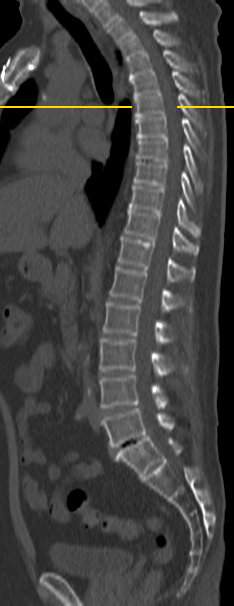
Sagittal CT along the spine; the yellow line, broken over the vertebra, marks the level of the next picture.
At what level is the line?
The slice is at T6.
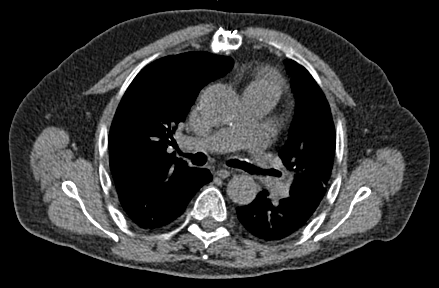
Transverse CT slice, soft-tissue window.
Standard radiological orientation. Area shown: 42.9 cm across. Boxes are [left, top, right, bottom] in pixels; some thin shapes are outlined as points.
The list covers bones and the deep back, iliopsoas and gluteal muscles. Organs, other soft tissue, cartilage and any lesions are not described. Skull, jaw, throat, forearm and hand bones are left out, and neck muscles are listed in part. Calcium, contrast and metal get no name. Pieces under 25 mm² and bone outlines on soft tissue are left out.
On this slice:
T6 vertebra: [192, 188, 225, 221] and [188, 225, 228, 245]
Left 3rd rib: [294, 56, 320, 85]
Left 4th rib: [337, 122, 342, 161]
Left 5th rib: [328, 177, 339, 202]
Left 6th rib: [295, 214, 324, 244]
Right 3rd rib: [120, 56, 156, 96]
Right 4th rib: [100, 128, 106, 155]
Right 5th rib: [100, 166, 110, 193]
Right 6th rib: [109, 206, 131, 235]
Right 7th rib: [156, 229, 178, 238] and [183, 215, 190, 225]
Sternum: [212, 28, 241, 51]
Left scapula: outline 362,187 368,188 369,194 353,205 350,213 336,228 315,239 317,235 332,229 345,216 356,193
Right scapula: outline 65,181 71,181 75,185 87,213 105,230 113,233 117,239 96,226 86,216 79,202 65,193 62,188
Left deep back muscles: [211, 239, 248, 259]
Right deep back muscles: [166, 236, 200, 253]